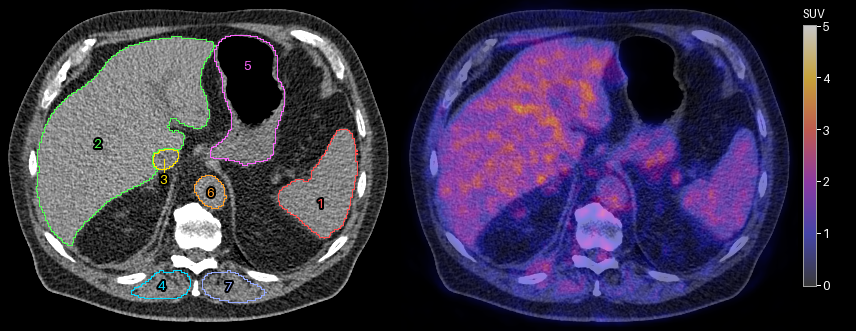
[18F]FDG PET/CT, transverse slice; CT on the left, PET fused with CT on the right.
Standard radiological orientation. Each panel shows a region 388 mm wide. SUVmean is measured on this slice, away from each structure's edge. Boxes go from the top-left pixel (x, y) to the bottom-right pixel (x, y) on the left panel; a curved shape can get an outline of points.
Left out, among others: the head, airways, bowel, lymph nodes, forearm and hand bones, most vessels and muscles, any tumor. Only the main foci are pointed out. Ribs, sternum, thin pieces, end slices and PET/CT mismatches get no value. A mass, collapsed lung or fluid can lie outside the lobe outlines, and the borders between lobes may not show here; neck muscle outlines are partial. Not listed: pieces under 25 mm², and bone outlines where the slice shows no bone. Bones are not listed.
Abdominal level.
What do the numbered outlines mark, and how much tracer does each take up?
1: spleen, SUVmean 1.6
2: liver, SUVmean 2.1
3: inferior vena cava, SUVmean 1.6
4: right deep back muscles, SUVmean 1.3
5: stomach, SUVmean 0.5
6: aorta, SUVmean 1.7
7: left deep back muscles, SUVmean 0.9
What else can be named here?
Right adrenal gland: (145, 178) to (157, 189)